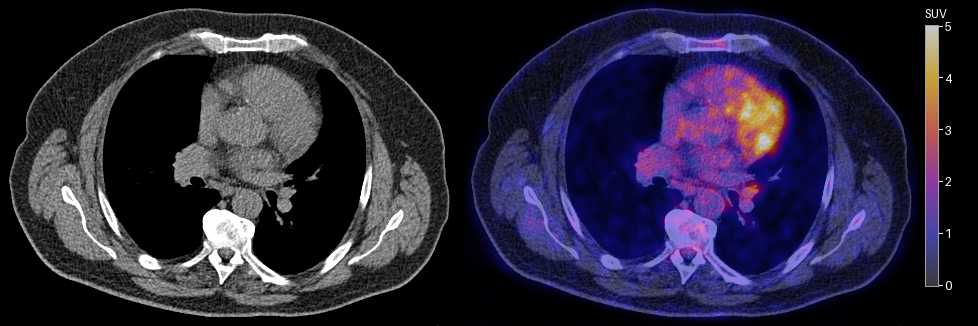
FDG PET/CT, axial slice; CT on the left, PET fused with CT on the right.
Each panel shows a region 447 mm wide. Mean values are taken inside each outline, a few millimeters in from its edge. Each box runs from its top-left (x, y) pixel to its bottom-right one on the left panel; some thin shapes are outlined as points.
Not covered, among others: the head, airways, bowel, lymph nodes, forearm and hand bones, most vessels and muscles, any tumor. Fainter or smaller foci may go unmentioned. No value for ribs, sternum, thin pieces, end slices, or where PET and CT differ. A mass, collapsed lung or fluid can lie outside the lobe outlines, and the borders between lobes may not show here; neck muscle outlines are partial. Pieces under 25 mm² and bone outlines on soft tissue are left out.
Thoracic level.
Outlined structures:
Left lower lobe: (254, 206) to (346, 272); SUVmean about 0.7
Right lower lobe: (133, 186) to (218, 258); SUVmean about 0.7
Right middle lobe: (154, 56) to (213, 160); SUVmean about 0.3
Left upper lobe: (287, 70) to (364, 228); SUVmean about 0.6
Right upper lobe: (104, 56) to (193, 237); SUVmean about 0.5
Myocardium: (268, 101) to (321, 155); SUVmean about 3.7
Left atrium: (228, 150) to (269, 174)
Right atrium: (197, 92) to (221, 131); SUVmean about 1.5
Right ventricle: (219, 65) to (306, 118); SUVmean about 2.4
Aorta: (217, 110) to (261, 145) and (231, 189) to (263, 217); SUVmean about 1.9
Pulmonary artery: (181, 159) to (209, 178) and (281, 199) to (292, 211); SUVmean about 1.9
Left deep back muscles: (228, 272) to (264, 295); SUVmean about 0.8
Right deep back muscles: (181, 267) to (216, 289); SUVmean about 0.6
Left scapula: outline (400, 210) (402, 211) (402, 217) (397, 226) (385, 232) (376, 247) (370, 252) (351, 262) (354, 257) (365, 253) (377, 243) (390, 219)
Right scapula: outline (64, 186) (71, 191) (78, 202) (89, 233) (99, 243) (111, 249) (114, 256) (85, 231) (78, 209) (63, 198) (62, 188)
Sternum: (224, 37) to (266, 50)
Vertebrae (parts of two levels): (204, 210) to (241, 246) and (204, 210) to (216, 225) and (231, 250) to (241, 263) and (210, 252) to (220, 260) and (210, 259) to (235, 283)
Right ribs: (99, 192) to (119, 235) and (180, 242) to (209, 267) and (140, 256) to (159, 268)
Left ribs: (361, 169) to (370, 208) and (321, 243) to (350, 272) and outline (249, 243) (252, 254) (287, 282) (268, 282) (258, 274) (242, 254) (244, 247)